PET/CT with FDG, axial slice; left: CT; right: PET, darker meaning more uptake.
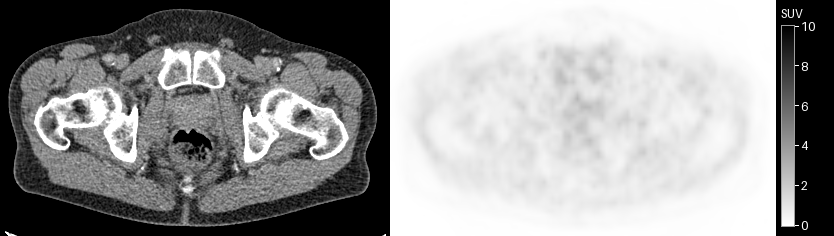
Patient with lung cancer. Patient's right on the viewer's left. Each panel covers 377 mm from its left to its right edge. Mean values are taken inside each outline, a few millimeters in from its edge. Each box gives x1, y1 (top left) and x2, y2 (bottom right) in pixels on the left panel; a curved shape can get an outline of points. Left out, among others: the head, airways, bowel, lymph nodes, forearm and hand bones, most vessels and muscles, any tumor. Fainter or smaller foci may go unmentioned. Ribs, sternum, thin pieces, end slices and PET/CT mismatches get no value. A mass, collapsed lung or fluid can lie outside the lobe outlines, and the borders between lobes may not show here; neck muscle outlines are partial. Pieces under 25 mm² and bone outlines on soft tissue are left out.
Pelvis.
[{"structure": "left femoral artery", "location": "x1=273 y1=59 x2=280 y2=68"}, {"structure": "right femoral artery", "location": "x1=104 y1=54 x2=114 y2=64"}, {"structure": "left femoral vein", "location": "x1=256 y1=57 x2=269 y2=70"}, {"structure": "right femoral vein", "location": "x1=115 y1=54 x2=127 y2=67"}, {"structure": "left gluteus maximus", "location": "x1=202 y1=160 x2=334 y2=210", "uptake": "SUVmean about 0.8"}, {"structure": "right gluteus maximus", "location": "x1=41 y1=151 x2=169 y2=208", "uptake": "SUVmean about 0.9"}, {"structure": "left iliopsoas", "location": "x1=282 y1=63 x2=317 y2=98", "uptake": "SUVmean about 1.2"}, {"structure": "right iliopsoas", "location": "x1=75 y1=60 x2=104 y2=82", "uptake": "SUVmean about 1.2"}, {"structure": "left acetabulum and ischium", "location": "x1=244 y1=106 x2=278 y2=162", "uptake": "SUVmean about 1.1"}, {"structure": "left pubic bone", "location": "x1=193 y1=51 x2=224 y2=88", "uptake": "SUVmean about 1.8"}, {"structure": "right acetabulum and ischium", "location": "x1=104 y1=106 x2=137 y2=162", "uptake": "SUVmean about 0.9"}, {"structure": "right pubic bone", "location": "x1=158 y1=49 x2=191 y2=88", "uptake": "SUVmean about 1.9"}, {"structure": "coccyx or lowest sacrum", "location": "x1=182 y1=186 x2=192 y2=193"}, {"structure": "left femur", "location": "x1=259 y1=87 x2=347 y2=159", "uptake": "SUVmean about 0.6"}, {"structure": "right femur", "location": "x1=34 y1=87 x2=121 y2=149", "uptake": "SUVmean about 0.7"}]